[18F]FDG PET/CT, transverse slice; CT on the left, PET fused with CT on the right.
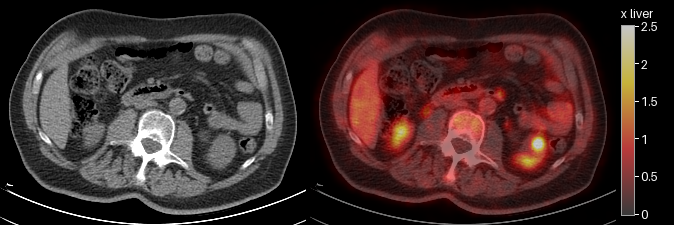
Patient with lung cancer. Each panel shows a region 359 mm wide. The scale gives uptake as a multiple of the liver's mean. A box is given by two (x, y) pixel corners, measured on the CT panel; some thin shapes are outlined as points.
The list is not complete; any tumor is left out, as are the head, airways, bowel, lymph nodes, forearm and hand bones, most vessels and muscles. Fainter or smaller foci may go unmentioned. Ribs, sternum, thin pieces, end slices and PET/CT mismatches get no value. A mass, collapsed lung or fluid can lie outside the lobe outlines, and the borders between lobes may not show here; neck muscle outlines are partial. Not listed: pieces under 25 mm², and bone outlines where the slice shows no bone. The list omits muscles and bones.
Abdominal level.
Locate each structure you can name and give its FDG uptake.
Left kidney (208, 135)-(236, 165): mean uptake 1.4 times the liver's. Right kidney at (84, 124)-(104, 147). Liver, (39, 61)-(70, 147), mean uptake on this slice 1.0 times the whole liver's mean. Aorta, (169, 98)-(186, 114), mean uptake 0.7 times the liver's. Inferior vena cava at (135, 99)-(155, 107).
Increased uptake in or close to the left kidney lies at (223, 138)-(232, 149); peak over 2.5 x liver, where the scale ends. On PET there is increased uptake at (89, 129)-(93, 134), in or next to the right kidney (peak uptake 2.2 times the liver's mean).